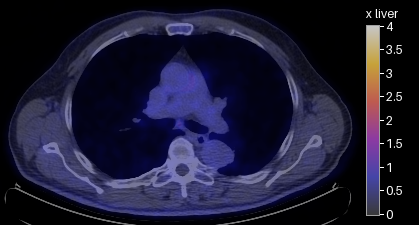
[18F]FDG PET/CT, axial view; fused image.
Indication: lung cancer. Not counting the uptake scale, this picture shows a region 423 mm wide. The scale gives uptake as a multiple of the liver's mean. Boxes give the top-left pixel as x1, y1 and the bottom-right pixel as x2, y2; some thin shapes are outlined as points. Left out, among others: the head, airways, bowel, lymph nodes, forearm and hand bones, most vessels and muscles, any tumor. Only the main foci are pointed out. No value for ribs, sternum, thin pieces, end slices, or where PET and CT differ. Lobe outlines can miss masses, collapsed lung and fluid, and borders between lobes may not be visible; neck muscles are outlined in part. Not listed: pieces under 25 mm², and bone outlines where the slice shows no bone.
Thoracic level.
[{"structure": "left lower lobe", "location": "x1=210 y1=128 x2=281 y2=175", "uptake": "mean uptake 0.3 times the liver's"}, {"structure": "right lower lobe", "location": "outline 163,130 179,131 168,142 165,161 139,175 123,177 135,172 143,164 150,145"}, {"structure": "left upper lobe", "location": "x1=185 y1=34 x2=291 y2=140", "uptake": "mean uptake 0.2 times the liver's"}, {"structure": "right upper lobe", "location": "x1=72 y1=35 x2=183 y2=177", "uptake": "mean uptake 0.2 times the liver's"}, {"structure": "aorta", "location": "x1=200 y1=139 x2=234 y2=167 and x1=161 y1=64 x2=188 y2=91", "uptake": "mean uptake 0.6 times the liver's"}, {"structure": "pulmonary artery", "location": "x1=161 y1=74 x2=225 y2=130", "uptake": "mean uptake 0.7 times the liver's"}, {"structure": "left deep back muscles", "location": "x1=188 y1=183 x2=219 y2=200", "uptake": "mean uptake 0.4 times the liver's"}, {"structure": "right deep back muscles", "location": "x1=148 y1=182 x2=179 y2=200", "uptake": "mean uptake 0.4 times the liver's"}, {"structure": "left scapula", "location": "outline 315,135 320,137 320,143 307,148 291,168 266,185 277,172 287,169 298,159 310,138"}, {"structure": "right scapula", "location": "outline 52,142 57,144 66,165 78,175 86,177 99,187 102,190 100,193 87,181 71,172 57,153 47,152 44,149 45,145"}, {"structure": "sternum", "location": "x1=166 y1=23 x2=193 y2=35"}, {"structure": "vertebrae (parts of two levels)", "location": "x1=169 y1=138 x2=191 y2=154 and outline 189,150 193,154 194,167 210,176 212,183 206,184 197,180 181,183 171,180 154,186 155,179 170,168 171,155 185,156 and x1=181 y1=183 x2=185 y2=196", "uptake": "mean uptake 0.5 times the liver's"}, {"structure": "right ribs", "location": "x1=91 y1=33 x2=125 y2=57 and x1=66 y1=101 x2=71 y2=129 and x1=75 y1=152 x2=93 y2=173 and outline 167,160 167,167 159,171 147,185 115,187 109,184 115,180 128,180 149,173 161,167"}, {"structure": "left ribs", "location": "x1=236 y1=32 x2=262 y2=47 and x1=287 y1=76 x2=297 y2=107 and x1=279 y1=132 x2=292 y2=157 and x1=233 y1=171 x2=268 y2=183"}]